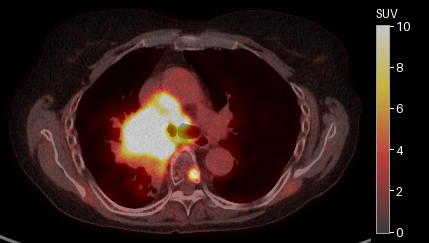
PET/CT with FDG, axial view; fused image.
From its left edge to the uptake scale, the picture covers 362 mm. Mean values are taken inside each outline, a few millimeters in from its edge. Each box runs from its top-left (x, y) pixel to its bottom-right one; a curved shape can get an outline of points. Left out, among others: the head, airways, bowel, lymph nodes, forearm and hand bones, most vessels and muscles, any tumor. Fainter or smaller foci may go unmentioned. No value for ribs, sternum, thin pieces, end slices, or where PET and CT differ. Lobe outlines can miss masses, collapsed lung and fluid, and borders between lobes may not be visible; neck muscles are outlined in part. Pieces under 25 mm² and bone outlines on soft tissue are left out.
The slice passes through the chest.
[{"structure": "left lower lobe", "location": "(213, 141) to (293, 202)", "uptake": "SUVmean 0.7"}, {"structure": "right lower lobe", "location": "(90, 161) to (151, 207)", "uptake": "SUVmean 1.2"}, {"structure": "left upper lobe", "location": "(184, 49) to (299, 148)", "uptake": "SUVmean 0.6"}, {"structure": "right upper lobe", "location": "(76, 49) to (163, 166)", "uptake": "SUVmean 0.6"}, {"structure": "aorta", "location": "(162, 67) to (200, 101) and (205, 147) to (233, 175)", "uptake": "SUVmean 2.3"}, {"structure": "pulmonary artery", "location": "(199, 110) to (225, 138)", "uptake": "SUVmean 2.3"}, {"structure": "left deep back muscles", "location": "(192, 202) to (222, 220)", "uptake": "SUVmean 1.0"}, {"structure": "right deep back muscles", "location": "(157, 203) to (183, 221)", "uptake": "SUVmean 1.3"}, {"structure": "left scapula", "location": "(294, 124) to (335, 176)"}, {"structure": "right scapula", "location": "(41, 129) to (84, 195)"}, {"structure": "sternum", "location": "(175, 35) to (201, 49)"}, {"structure": "vertebra", "location": "(170, 153) to (199, 185) and (170, 191) to (204, 212)", "uptake": "SUVmean 1.7 away from the focus"}, {"structure": "right ribs", "location": "(70, 94) to (80, 112) and (66, 118) to (72, 130) and (69, 139) to (75, 145) and (74, 155) to (83, 172) and outline (93, 189) (99, 190) (115, 204) (130, 209) (153, 205) (167, 194) (167, 201) (161, 208) (149, 214) (128, 215) (110, 210)"}, {"structure": "left ribs", "location": "(292, 85) to (303, 98) and (302, 106) to (308, 116) and (302, 119) to (308, 134) and (294, 140) to (303, 159) and (253, 171) to (289, 207) and (205, 188) to (246, 209)"}]
An area of increased uptake lies in the chest, right of the midline, next to the aorta, covering (117, 91) to (194, 175); peak above SUV 10, the top of the scale. Focal uptake in the spine, at (188, 168) to (198, 180): peak above SUV 10, the top of the scale.